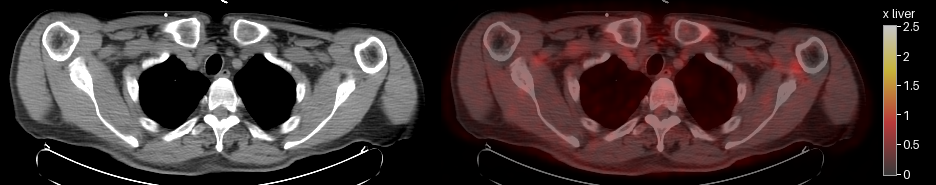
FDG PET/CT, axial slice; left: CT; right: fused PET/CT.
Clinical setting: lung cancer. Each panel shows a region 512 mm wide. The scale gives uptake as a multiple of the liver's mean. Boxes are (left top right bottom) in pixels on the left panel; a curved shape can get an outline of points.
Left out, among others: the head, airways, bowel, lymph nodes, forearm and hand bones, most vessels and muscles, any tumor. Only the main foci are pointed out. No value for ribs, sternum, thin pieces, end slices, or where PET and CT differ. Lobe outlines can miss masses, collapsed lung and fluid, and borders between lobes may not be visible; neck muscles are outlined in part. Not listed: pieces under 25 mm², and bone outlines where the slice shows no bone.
The slice passes through the chest.
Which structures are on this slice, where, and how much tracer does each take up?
| Structure | Location | Uptake |
|---|---|---|
| left upper lobe | (235 55 295 130) | mean uptake 0.2 times the liver's |
| right upper lobe | (139 56 209 128) | mean uptake 0.2 times the liver's |
| left deep back muscles | (224 127 249 149) | mean uptake 0.3 times the liver's |
| right deep back muscles | (186 127 214 150) | mean uptake 0.3 times the liver's |
| left clavicle | (234 20 267 43) | mean uptake 0.3 times the liver's |
| right clavicle | (164 18 199 46) | mean uptake 0.3 times the liver's |
| left humerus | (355 37 386 73) | mean uptake 0.2 times the liver's |
| right humerus | (42 21 79 61) | mean uptake 0.2 times the liver's |
| left scapula | outline 350,75 354,87 332,115 308,138 285,147 287,142 298,141 307,136 331,113 338,87 | mean uptake 0.2 times the liver's |
| right scapula | outline 77,58 82,59 91,77 93,96 100,115 121,134 134,137 137,145 130,144 108,127 99,117 92,99 72,80 70,64 | mean uptake 0.3 times the liver's |
| vertebrae (parts of three levels) | (212 78 231 87) and (209 87 235 111) and outline 206,116 212,116 218,121 230,117 238,119 238,122 223,133 220,150 216,148 217,138 213,128 204,120 and (192 126 200 133) | mean uptake 0.4 times the liver's |
| right ribs | (143 54 167 68) and (129 80 138 101) and (201 97 208 103) and (143 119 157 130) and outline 192,119 195,119 195,121 187,132 180,136 168,140 166,139 167,135 | - |
| left ribs | (264 53 290 70) and (296 84 303 101) and (281 117 297 130) and (251 129 265 137) | - |